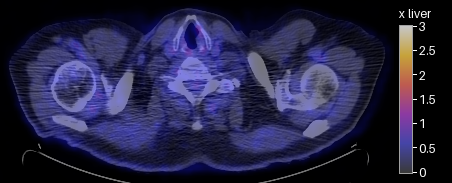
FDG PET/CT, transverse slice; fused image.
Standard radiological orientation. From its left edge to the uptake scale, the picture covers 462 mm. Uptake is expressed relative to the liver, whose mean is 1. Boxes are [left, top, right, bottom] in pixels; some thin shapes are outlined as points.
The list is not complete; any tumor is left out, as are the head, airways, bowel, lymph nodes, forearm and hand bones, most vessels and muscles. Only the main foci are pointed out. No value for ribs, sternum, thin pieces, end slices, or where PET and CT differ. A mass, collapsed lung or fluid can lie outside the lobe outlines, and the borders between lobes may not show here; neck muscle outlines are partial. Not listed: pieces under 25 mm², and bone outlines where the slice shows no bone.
Level of the lower cervical spine.
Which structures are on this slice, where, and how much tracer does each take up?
Left deep back muscles (part), [204, 96, 226, 125], mean uptake 0.5 times the liver's. Right deep back muscles (part) [163, 95, 188, 122]: mean uptake 0.3 times the liver's. The left clavicle is at outline 250,53 255,53 261,59 272,88 272,95 253,71 248,58. Right clavicle [105, 73, 131, 113]: mean uptake 0.4 times the liver's. Left humerus, [300, 64, 338, 105], mean uptake 0.2 times the liver's. Right humerus, [51, 61, 95, 111], mean uptake 0.4 times the liver's. The left scapula is at [275, 80, 318, 110] and [304, 120, 327, 136], mean uptake 0.4 times the liver's. The right scapula is at [53, 114, 85, 130] and [88, 78, 114, 108]. Vertebrae (parts of three levels), [183, 58, 199, 65] and outline 196,63 201,63 212,76 221,74 211,78 184,79 181,82 188,92 195,95 201,93 206,86 215,86 197,104 192,104 160,77 176,77 182,66 193,66 and [206, 80, 233, 92] and [194, 122, 200, 128], mean uptake 0.6 times the liver's. Left rib at [233, 79, 238, 85].